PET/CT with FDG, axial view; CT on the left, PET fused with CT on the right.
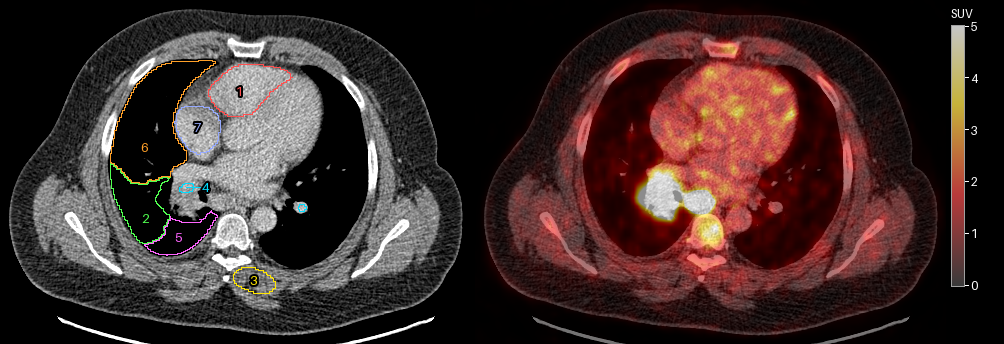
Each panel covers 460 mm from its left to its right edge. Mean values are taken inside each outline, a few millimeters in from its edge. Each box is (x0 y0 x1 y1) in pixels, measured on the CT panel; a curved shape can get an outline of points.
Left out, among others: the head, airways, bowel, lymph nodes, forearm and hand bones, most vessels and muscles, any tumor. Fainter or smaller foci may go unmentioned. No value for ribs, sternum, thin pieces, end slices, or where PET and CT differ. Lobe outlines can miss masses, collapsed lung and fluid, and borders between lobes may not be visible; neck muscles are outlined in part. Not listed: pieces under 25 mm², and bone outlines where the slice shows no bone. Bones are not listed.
Chest.
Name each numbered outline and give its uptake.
1: right ventricle, SUVmean 2.1
2: right upper lobe, SUVmean 0.6
3: left deep back muscles, SUVmean 1.2
4: pulmonary artery
5: right lower lobe, SUVmean 0.9
6: right middle lobe, SUVmean 0.6
7: right atrium, SUVmean 1.8
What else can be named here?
Left lower lobe: (261 197 358 268); SUVmean 0.6
Left upper lobe: (285 67 367 211); SUVmean 0.6
Myocardium: (251 78 321 159); SUVmean 2.3
Left atrium: (214 143 278 194); SUVmean 1.9
Left ventricle: (279 93 306 136) and (253 121 275 146); SUVmean 2.0
Aorta: (222 118 252 149) and (251 206 277 233); SUVmean 1.7
Right deep back muscles: (181 263 221 288); SUVmean 0.8
Increased uptake in the chest, right of the midline, next to the right lower lobe and the right upper lobe covers (162 170 240 220) (peak above SUV 5, the top of the scale).